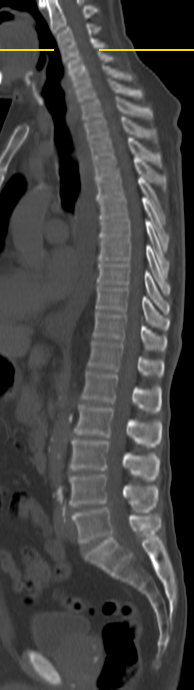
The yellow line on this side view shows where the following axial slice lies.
The line runs through the body of C4.
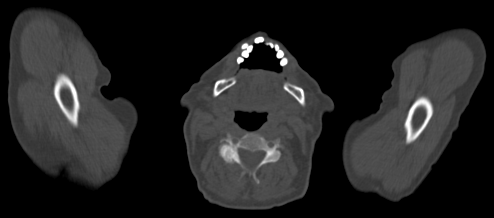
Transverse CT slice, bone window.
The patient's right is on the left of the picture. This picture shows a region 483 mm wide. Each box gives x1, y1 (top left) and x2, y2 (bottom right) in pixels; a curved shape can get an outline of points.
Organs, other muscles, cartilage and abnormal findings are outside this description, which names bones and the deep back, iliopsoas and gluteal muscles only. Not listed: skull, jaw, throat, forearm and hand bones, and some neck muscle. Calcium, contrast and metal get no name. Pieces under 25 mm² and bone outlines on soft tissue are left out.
Labeled structures:
- C4 vertebra: outline 248,132 269,141 270,148 275,145 271,141 280,138 278,159 256,168 266,151 235,148 226,140 221,142 229,134 234,137 230,140 234,145 and x1=225 y1=155 x2=240 y2=162 and x1=253 y1=171 x2=258 y2=182
- Part of C5: x1=221 y1=145 x2=238 y2=159
- Left humerus: x1=404 y1=95 x2=433 y2=144
- Right humerus: x1=53 y1=72 x2=80 y2=127